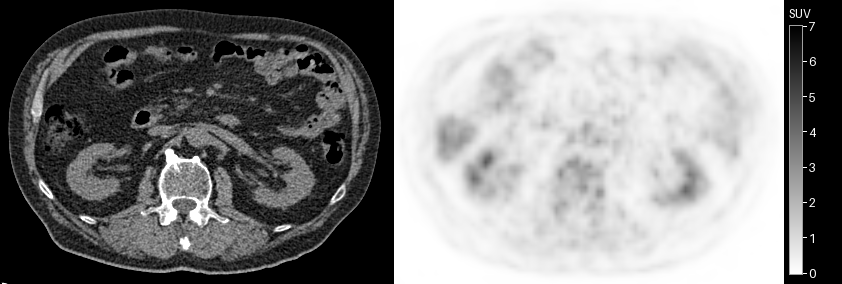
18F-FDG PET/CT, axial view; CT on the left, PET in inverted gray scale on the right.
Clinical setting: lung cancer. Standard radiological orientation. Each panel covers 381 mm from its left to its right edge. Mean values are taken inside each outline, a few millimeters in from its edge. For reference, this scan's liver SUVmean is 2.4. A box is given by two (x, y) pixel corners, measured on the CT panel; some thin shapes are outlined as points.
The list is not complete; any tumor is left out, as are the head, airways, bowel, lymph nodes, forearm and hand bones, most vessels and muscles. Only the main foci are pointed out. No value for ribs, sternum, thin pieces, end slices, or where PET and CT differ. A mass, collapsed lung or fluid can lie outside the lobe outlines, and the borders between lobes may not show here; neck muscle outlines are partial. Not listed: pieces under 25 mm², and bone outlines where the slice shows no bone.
Abdomen.
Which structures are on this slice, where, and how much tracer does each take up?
Structures:
Left kidney: (253, 147)-(314, 206); mean SUV 2.4, similar to the liver
Right kidney: (67, 143)-(118, 199); mean SUV 2.2, similar to the liver
Pancreas: (178, 100)-(184, 109) and (156, 104)-(166, 109)
Aorta: (187, 126)-(211, 146); mean SUV 1.7, below the liver
IVC: (148, 126)-(167, 136)
Left paraspinal muscles: (193, 220)-(263, 256); mean SUV 0.9
Right paraspinal muscles: (104, 217)-(178, 256); mean SUV 0.8
Left psoas muscle: (215, 169)-(231, 206); mean SUV 0.6
Right psoas muscle: (139, 170)-(154, 202); mean SUV 0.8
Vertebrae (parts of two levels): (141, 157)-(227, 223) and (181, 237)-(188, 247); mean SUV 2.0
Right ribs: (31, 110)-(40, 119) and (39, 180)-(52, 197) and (81, 217)-(94, 222)
Left ribs: (332, 184)-(344, 202) and (275, 224)-(291, 231)
On PET there is increased uptake at (90, 157)-(95, 164), in or next to the right kidney (SUV up to 4.5 here).